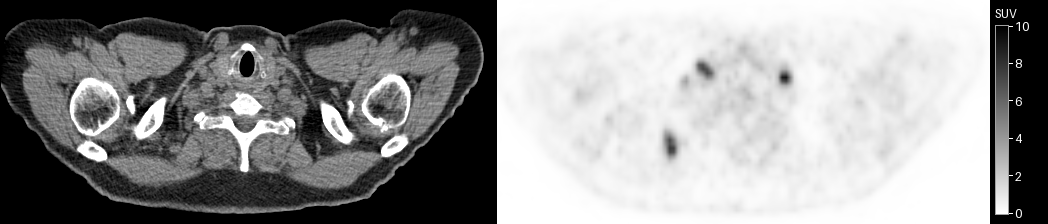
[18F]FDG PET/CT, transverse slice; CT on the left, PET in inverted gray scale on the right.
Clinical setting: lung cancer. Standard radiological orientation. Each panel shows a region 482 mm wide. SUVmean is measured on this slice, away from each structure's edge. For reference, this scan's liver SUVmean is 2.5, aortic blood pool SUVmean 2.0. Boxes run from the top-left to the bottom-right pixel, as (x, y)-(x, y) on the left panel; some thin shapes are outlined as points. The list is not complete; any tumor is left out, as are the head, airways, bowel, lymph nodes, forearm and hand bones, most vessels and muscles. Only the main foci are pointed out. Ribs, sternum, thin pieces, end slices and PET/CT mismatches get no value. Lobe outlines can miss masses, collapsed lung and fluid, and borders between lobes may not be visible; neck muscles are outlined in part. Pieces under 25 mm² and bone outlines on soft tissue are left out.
Level of the lower cervical spine.
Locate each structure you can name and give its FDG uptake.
Left thyroid lobe: (267, 64)-(272, 80). Right thyroid lobe at (220, 59)-(227, 81). Left deep back muscles (part), (251, 137)-(282, 167), SUVmean 1.1. The right deep back muscles (part) are at (204, 132)-(234, 164), SUVmean 0.6. Left clavicle (321, 103)-(356, 143): SUVmean 0.9. Right clavicle, (128, 97)-(165, 138), SUVmean 0.7. The left humerus is at (362, 74)-(409, 132), SUVmean 1.0. The right humerus is at (70, 77)-(119, 137), SUVmean 0.9. Left scapula (382, 131)-(406, 156) and (348, 102)-(352, 113): SUVmean 1.2. Right scapula, (79, 138)-(106, 161) and (127, 96)-(135, 113), SUVmean 1.2. Vertebrae (parts of two levels) (221, 95)-(262, 114) and outline (206, 115) (227, 115) (243, 134) (250, 132) (261, 120) (282, 122) (288, 130) (282, 134) (261, 131) (252, 138) (247, 146) (247, 170) (241, 170) (243, 157) (237, 137) (227, 127) (201, 128) (200, 123): SUVmean 1.6. Right rib: (195, 112)-(206, 121). The left rib is at (283, 119)-(294, 127).
There is a focus of increased uptake in the lower neck, far left of the midline (peak SUV 9.2 in this picture), at (281, 70)-(294, 85). Focal uptake in the lower neck, far right of the midline, at (167, 133)-(180, 157): peak SUV 7.7 in this picture. Focal uptake in the lower neck, right of the midline, next to the right thyroid lobe, at (199, 61)-(217, 79): peak SUV 7.1 in this picture.